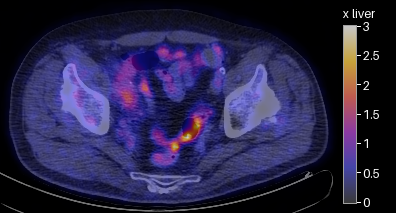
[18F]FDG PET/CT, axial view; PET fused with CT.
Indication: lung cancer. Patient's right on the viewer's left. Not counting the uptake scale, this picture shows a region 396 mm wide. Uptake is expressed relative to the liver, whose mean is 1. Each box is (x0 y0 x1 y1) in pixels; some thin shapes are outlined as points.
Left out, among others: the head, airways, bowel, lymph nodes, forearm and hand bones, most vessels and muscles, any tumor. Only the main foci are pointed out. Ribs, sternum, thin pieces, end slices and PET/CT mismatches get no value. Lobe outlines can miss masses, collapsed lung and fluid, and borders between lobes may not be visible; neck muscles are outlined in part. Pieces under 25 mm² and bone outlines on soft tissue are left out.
Pelvic level.
| Structure | Location | Uptake |
|---|---|---|
| left iliac artery | (215 68 224 77) | - |
| right iliac artery | (119 78 133 92) | - |
| left iliac vein | (210 77 220 93) | - |
| right iliac vein | (113 84 129 101) | - |
| left gluteus maximus | outline 308,123 309,141 298,154 215,188 204,185 232,159 250,150 275,143 | mean uptake 0.3 times the liver's |
| right gluteus maximus | (27 131 129 187) | mean uptake 0.3 times the liver's |
| left gluteus medius | (280 66 310 133) | mean uptake 0.3 times the liver's |
| right gluteus medius | (24 69 58 137) | mean uptake 0.4 times the liver's |
| left gluteus minimus | outline 274,64 280,67 288,93 289,113 281,126 256,134 273,120 278,107 271,75 271,66 | mean uptake 0.4 times the liver's |
| right gluteus minimus | outline 53,62 59,67 59,100 62,107 77,120 79,129 61,122 45,100 46,75 | mean uptake 0.4 times the liver's |
| left iliopsoas | (222 49 263 92) | mean uptake 0.3 times the liver's |
| right iliopsoas | (65 49 110 95) | mean uptake 0.5 times the liver's |
| left ilium | (224 65 275 137) | mean uptake 0.4 times the liver's |
| right ilium | (61 63 108 134) | mean uptake 0.6 times the liver's |
| sacrum | (130 172 199 193) | mean uptake 0.4 times the liver's |
There is also increased uptake at (182 132 192 140), (193 121 199 129) and (172 143 178 149) (highest among them: peak above 3 times the liver's mean, the top of the scale), outside the named organs.